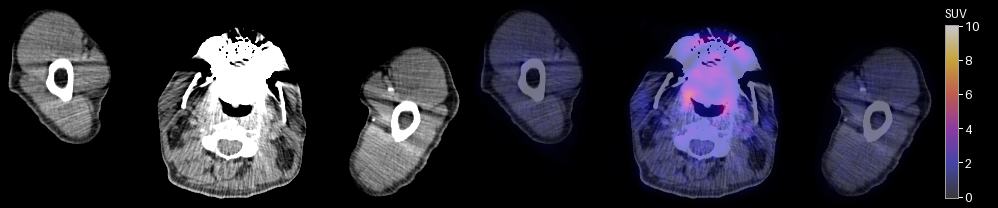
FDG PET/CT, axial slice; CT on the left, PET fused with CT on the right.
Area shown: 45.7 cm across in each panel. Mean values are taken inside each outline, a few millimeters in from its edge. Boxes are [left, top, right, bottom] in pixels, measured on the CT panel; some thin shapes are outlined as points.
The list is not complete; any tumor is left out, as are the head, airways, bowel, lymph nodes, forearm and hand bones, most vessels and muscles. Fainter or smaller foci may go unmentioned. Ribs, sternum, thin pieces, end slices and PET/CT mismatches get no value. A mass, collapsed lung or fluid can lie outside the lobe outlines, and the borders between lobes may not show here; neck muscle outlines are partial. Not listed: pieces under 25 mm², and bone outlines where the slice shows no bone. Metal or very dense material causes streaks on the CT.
Level of the upper cervical spine.
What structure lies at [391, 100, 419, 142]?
Left humerus, mean SUV 0.6.
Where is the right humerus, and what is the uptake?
At [47, 58, 72, 102]; mean SUV 0.5.
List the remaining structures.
Cervical vertebrae (parts of two levels): [228, 120, 236, 124] and [202, 123, 259, 159]
Focal uptake at the level of the upper neck, right of the midline, in front of the spine, at [209, 85, 229, 109]: SUV up to 5.4 here. Focal uptake at the level of the upper neck, left of the midline, in front of the spine, at [248, 94, 260, 116]: SUV up to 4.5 here. A focus of increased uptake lies at the level of the upper neck, over 4 cm in front of the spine, left of the midline, at [254, 38, 276, 58]; SUV up to 4.3 here. Focal uptake at the level of the upper neck, over 4 cm in front of the spine, near the midline, at [219, 36, 238, 47]: SUV up to 4.1 here. Focal uptake at the level of the upper neck, over 4 cm in front of the spine, near the midline, at [219, 64, 254, 84]: SUV up to 4.0 here. Focal uptake at the level of the upper neck, over 4 cm in front of the spine, at [237, 53, 247, 62]: SUV up to 3.8 here.